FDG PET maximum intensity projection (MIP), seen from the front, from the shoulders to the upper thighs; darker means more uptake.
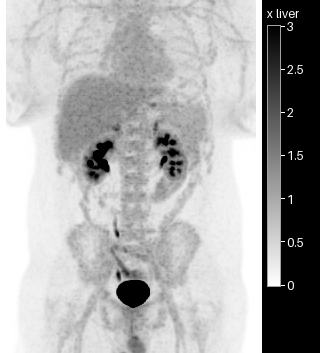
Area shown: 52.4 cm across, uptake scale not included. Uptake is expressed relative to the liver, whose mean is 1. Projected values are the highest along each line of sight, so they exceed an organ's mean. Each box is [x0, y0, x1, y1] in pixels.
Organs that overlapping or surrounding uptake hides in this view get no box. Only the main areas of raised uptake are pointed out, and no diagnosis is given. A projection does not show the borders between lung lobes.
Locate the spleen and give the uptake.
At [155, 96, 210, 148]; around 0.9 on the scale as projected.
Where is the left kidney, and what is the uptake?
At [151, 126, 191, 184]; peak above the display maximum of 3 x liver.
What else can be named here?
Bladder: [115, 277, 150, 308]; peak above the display maximum of 3 x liver
Liver: [55, 75, 164, 171]; around 1.3 on the scale as projected
Right kidney: [78, 135, 119, 189]; peak above the display maximum of 3 x liver
Further increased uptake at [122, 268, 130, 277] and [116, 271, 121, 280] (brightest of these: peak above the display maximum of 3 x liver) lies outside the named organs, though on this projection it may overlap them.